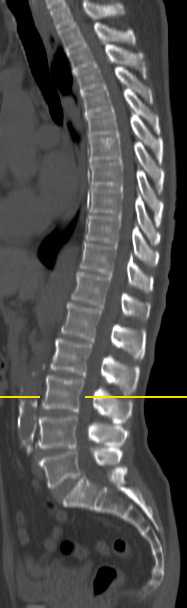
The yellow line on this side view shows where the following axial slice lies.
The line runs through the body of L3.
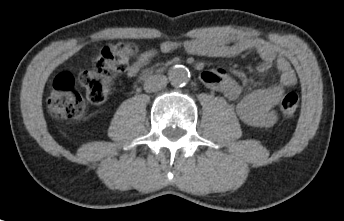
Axial CT, soft-tissue window.
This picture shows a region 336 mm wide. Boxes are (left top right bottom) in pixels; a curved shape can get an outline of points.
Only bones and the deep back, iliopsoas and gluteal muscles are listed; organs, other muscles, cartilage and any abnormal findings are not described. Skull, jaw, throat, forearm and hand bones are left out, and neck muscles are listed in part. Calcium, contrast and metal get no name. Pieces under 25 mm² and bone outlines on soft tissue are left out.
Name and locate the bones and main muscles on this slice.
[{"structure": "L3 vertebra", "location": "outline 170,93 185,95 193,101 195,132 217,147 199,144 188,154 186,147 181,145 175,150 171,162 170,149 164,145 157,151 146,143 125,148 151,131 154,101"}, {"structure": "left deep back muscles", "location": "(176 150 244 192)"}, {"structure": "right deep back muscles", "location": "(100 150 167 190)"}, {"structure": "left psoas", "location": "(199 95 239 141)"}, {"structure": "right psoas", "location": "(109 95 147 142)"}]